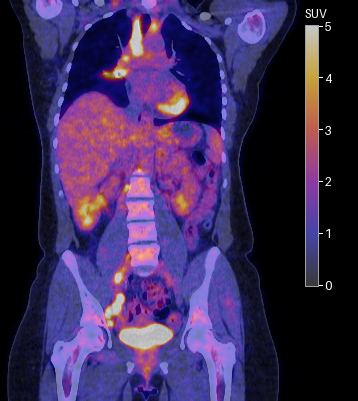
PET/CT with FDG, coronal reformat; PET fused with CT.
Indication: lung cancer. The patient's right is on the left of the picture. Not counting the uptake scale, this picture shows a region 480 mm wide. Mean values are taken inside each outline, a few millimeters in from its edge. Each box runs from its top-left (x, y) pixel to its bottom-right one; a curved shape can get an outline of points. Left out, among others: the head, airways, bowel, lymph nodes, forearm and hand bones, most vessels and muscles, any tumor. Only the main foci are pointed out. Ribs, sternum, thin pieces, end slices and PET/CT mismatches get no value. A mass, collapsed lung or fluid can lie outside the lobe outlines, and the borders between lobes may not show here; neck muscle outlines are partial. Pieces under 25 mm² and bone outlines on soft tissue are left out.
The plane lies in the middle of the trunk.
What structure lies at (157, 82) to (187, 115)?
Myocardium, SUVmean 4.7.
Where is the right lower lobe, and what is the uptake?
At (60, 77) to (128, 117); SUVmean 0.8.
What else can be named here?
Stomach: (154, 122) to (201, 147); SUVmean 2.0
Right kidney: (72, 187) to (99, 229) and (101, 174) to (118, 192); SUVmean 3.3
Left ilium and acetabulum: outline (213, 245) (217, 247) (219, 252) (215, 255) (205, 294) (206, 314) (211, 327) (209, 331) (195, 329) (187, 334) (184, 337) (184, 348) (182, 349) (180, 348) (180, 343) (187, 325) (188, 315) (190, 314) (190, 296) (204, 278) (206, 255); SUVmean 1.5
Right gluteus minimus: (59, 277) to (81, 336); SUVmean 0.7
Right atrium: (130, 94) to (138, 102)
Right humerus: (36, 0) to (61, 18); SUVmean 1.3
Left atrium: (129, 69) to (168, 104); SUVmean 1.8
Left iliac vein: outline (159, 262) (165, 264) (178, 285) (181, 294) (179, 304) (176, 303) (176, 296) (171, 283) (165, 276) (157, 273); SUVmean 1.9
Left inferior pubic (ischiopubic) ramus: (159, 362) to (167, 374)
Right femur: (51, 326) to (103, 400); SUVmean 1.3
Inferior vena cava: (124, 97) to (142, 128) and (116, 139) to (132, 170); SUVmean 1.8
Left gluteus medius: (211, 255) to (239, 336); SUVmean 1.2
Left femur: (187, 328) to (234, 400); SUVmean 1.4
Spleen: (202, 126) to (220, 164); SUVmean 2.2
Pulmonary artery: (122, 54) to (165, 66); SUVmean 2.1 outside the focus
Liver: (57, 92) to (139, 205); SUVmean 2.5
Pancreas: (159, 144) to (175, 153); SUVmean 2.2
Right scapula: (72, 0) to (76, 5)
Aorta: (139, 129) to (151, 162) and (147, 37) to (164, 51); SUVmean 1.9
Vertebrae (parts of six levels): (141, 0) to (156, 6) and (133, 169) to (144, 173) and (127, 178) to (152, 196) and (127, 201) to (153, 220) and (127, 221) to (156, 241) and (129, 244) to (158, 265); SUVmean 2.4
Right middle lobe: (70, 64) to (123, 83); SUVmean 0.7
Right iliopsoas: (76, 193) to (126, 304); SUVmean 1.1
Left kidney: (171, 172) to (201, 213); SUVmean 2.9
Left iliopsoas: outline (154, 186) (158, 189) (182, 238) (184, 245) (182, 274) (185, 274) (190, 260) (195, 255) (202, 251) (204, 253) (200, 278) (196, 288) (190, 295) (185, 295) (180, 288) (176, 277) (171, 273) (162, 254) (162, 240) (157, 229) (157, 215) (155, 214); SUVmean 0.9
Left ventricle: (160, 88) to (176, 106); SUVmean 2.5
Left adrenal gland: (155, 152) to (161, 175)
Left lower lobe: (154, 94) to (220, 132); SUVmean 0.6
Left ribs: (182, 22) to (190, 29) and (204, 37) to (210, 44) and (216, 54) to (220, 61) and (220, 71) to (223, 78) and (221, 84) to (225, 93) and (223, 97) to (225, 104) and (221, 109) to (225, 119) and (220, 127) to (223, 138) and (223, 152) to (224, 160) and (223, 178) to (226, 186)
Left scapula: (225, 17) to (229, 23)
Left upper lobe: (161, 15) to (220, 100); SUVmean 0.7
Right gluteus medius: (45, 260) to (71, 342); SUVmean 0.8
Right ribs: (103, 13) to (111, 18) and (84, 24) to (90, 29) and (73, 43) to (76, 50) and (66, 64) to (70, 70) and (63, 82) to (67, 91) and (58, 97) to (62, 106) and (54, 114) to (58, 125) and (53, 139) to (56, 147) and (54, 163) to (57, 171) and (59, 191) to (62, 194)
Left clavicle: (200, 13) to (209, 20)
Right upper lobe: (71, 9) to (130, 66); SUVmean 0.6
Right ilium and acetabulum: outline (66, 249) (71, 251) (76, 260) (76, 267) (81, 280) (95, 296) (101, 307) (109, 338) (111, 339) (109, 348) (106, 337) (99, 333) (97, 329) (84, 329) (80, 325) (84, 307) (82, 306) (79, 285) (70, 266) (62, 256) (63, 251); SUVmean 1.5
Urinary bladder: (121, 328) to (171, 342); peak above SUV 5, the top of the scale
Left gluteus minimus: (207, 287) to (226, 338); SUVmean 1.1
Right clavicle: (95, 0) to (103, 6)
Left humerus: (238, 9) to (264, 44); SUVmean 1.3
Right inferior pubic (ischiopubic) ramus: (126, 362) to (132, 372)
Sacrum: (138, 272) to (150, 274)
Right iliac vein: (112, 262) to (128, 312); no mean, as the focus overlaps it
Increased uptake in or close to the left kidney lies at (178, 199) to (181, 201) and (182, 204) to (184, 207); highest among them: peak SUV 4.3 in this picture. On PET there is increased uptake at (80, 204) to (96, 224) and (96, 197) to (101, 201), in or next to the right kidney (highest among them: peak above SUV 5, the top of the scale).
Increased uptake in the chest, right of the midline, next to the right upper lobe and the pulmonary artery covers (129, 19) to (142, 55) (peak above SUV 5, the top of the scale). There is a focus of increased uptake at the edge of the right external iliac vein (peak above SUV 5, the top of the scale), at (104, 294) to (123, 325). There is a focus of increased uptake at the edge of the right iliac vein (peak above SUV 5, the top of the scale), at (114, 272) to (121, 282). A focus of increased uptake lies in the right lung field, in or next to the right middle lobe, at (103, 66) to (126, 78); peak above SUV 5, the top of the scale. Focal uptake in the chest, near the midline, at (150, 22) to (157, 33): peak above SUV 5, the top of the scale. There is a focus of increased uptake at the edge of the pulmonary artery (peak above SUV 5, the top of the scale), at (123, 56) to (127, 61).